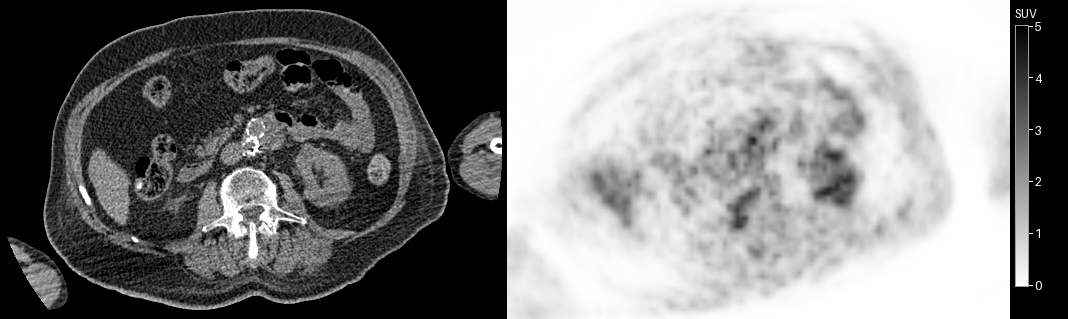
PET/CT with FDG, transverse slice; CT on the left, PET in inverted gray scale on the right.
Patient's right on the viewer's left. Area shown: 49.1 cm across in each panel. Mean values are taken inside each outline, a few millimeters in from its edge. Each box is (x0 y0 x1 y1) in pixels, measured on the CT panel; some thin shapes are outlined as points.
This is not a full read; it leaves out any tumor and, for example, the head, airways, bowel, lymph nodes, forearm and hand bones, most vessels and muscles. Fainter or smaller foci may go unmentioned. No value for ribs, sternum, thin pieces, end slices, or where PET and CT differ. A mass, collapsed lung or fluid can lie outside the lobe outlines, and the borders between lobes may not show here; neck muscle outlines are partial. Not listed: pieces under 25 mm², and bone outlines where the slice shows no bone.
The slice passes through the abdomen.
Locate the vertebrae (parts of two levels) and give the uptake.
At (203 168 305 233) and (249 222 256 258) and (260 224 270 233) and (235 225 245 235); mean SUV 2.1.
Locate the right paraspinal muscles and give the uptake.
At (188 233 247 277); mean SUV 1.0.
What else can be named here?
Left kidney: (295 144 350 206); mean SUV 3.0
Liver: (88 148 128 224); mean SUV 2.2
Left paraspinal muscles: (262 225 327 273); mean SUV 1.2
Aorta: (243 119 282 155); mean SUV 2.3
Left psoas muscle: (279 174 304 212); mean SUV 0.8
IVC: (220 142 241 164); mean SUV 2.3
Right rib: (80 185 88 203)
Right psoas muscle: (199 182 219 221); mean SUV 0.9
Pancreas: (202 128 233 153); mean SUV 1.8
Increased uptake in or close to the left kidney lies at (314 188 324 193); SUV up to 4.2 here.